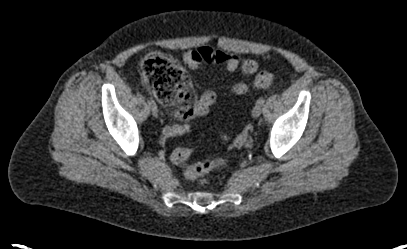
Axial CT, soft-tissue window.
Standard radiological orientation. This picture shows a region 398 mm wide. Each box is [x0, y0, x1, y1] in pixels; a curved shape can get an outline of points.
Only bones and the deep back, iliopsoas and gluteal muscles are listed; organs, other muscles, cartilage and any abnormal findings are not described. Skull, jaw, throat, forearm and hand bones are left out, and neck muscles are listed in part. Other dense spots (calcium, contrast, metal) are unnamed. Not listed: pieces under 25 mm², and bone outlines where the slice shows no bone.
Pelvic level.
The left ilium is at [270, 91, 309, 156]. Right ilium: [102, 84, 137, 155]. The sacrum is at [162, 193, 240, 212]. The left gluteus maximus is at outline 349,157 345,175 334,186 295,193 257,210 244,207 244,202 252,194 275,179 287,174 306,173. Right gluteus maximus: outline 56,148 88,157 104,167 137,179 157,194 165,209 153,210 126,193 67,177 56,163. Left gluteus medius at [286, 91, 354, 169]. The right gluteus medius is at [53, 85, 98, 153]. The left gluteus minimus is at outline 319,90 326,91 326,98 317,132 311,143 293,150 306,132 313,96. Right gluteus minimus at outline 92,79 97,82 101,123 118,149 99,140 87,121 85,90. Left iliopsoas: [262, 73, 311, 120]. Right iliopsoas at [105, 68, 146, 118].